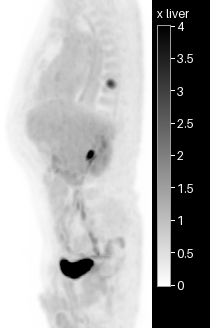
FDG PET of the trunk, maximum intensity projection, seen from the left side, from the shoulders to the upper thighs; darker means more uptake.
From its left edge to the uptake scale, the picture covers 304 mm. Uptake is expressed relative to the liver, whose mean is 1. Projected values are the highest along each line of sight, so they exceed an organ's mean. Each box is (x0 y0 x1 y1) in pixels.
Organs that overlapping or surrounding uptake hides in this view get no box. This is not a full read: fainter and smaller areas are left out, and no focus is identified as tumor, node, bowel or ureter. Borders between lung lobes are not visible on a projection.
Organs that stand out:
Liver: (24 97 116 180); projected value about 1.1 x the liver's mean
Urinary bladder: (58 257 99 280); peak above 4 times the liver's mean, the top of the scale
Kidney region: (80 127 113 180); peak above 4 times the liver's mean, the top of the scale
There is a focus of increased uptake at the level of the chest (peak uptake 3.2 times the liver's mean), at (104 77 116 90).